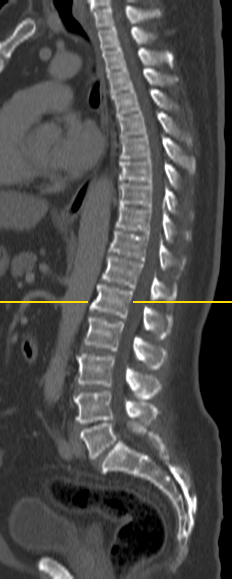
The yellow line on this side view shows where the following axial slice lies.
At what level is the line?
The line crosses the L1 vertebral body.
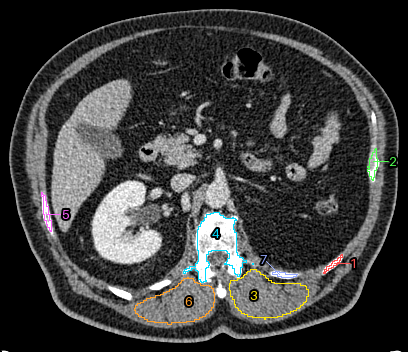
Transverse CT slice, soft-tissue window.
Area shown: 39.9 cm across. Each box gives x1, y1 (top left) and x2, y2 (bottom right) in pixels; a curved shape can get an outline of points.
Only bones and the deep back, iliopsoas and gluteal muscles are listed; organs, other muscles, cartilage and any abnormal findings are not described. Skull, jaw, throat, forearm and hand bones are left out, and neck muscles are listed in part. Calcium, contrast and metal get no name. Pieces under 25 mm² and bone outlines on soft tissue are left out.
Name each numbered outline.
1: left rib 11
2: left rib 10
3: left paraspinal muscles
4: L1
5: right rib 10
6: right paraspinal muscles
7: left rib 12
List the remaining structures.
Part of T12: x1=218 y1=286 x2=225 y2=296 and x1=206 y1=271 x2=211 y2=281
Right rib 11: x1=109 y1=286 x2=129 y2=297
Right rib 12: x1=149 y1=280 x2=169 y2=288
Right psoas muscle: x1=186 y1=245 x2=191 y2=257